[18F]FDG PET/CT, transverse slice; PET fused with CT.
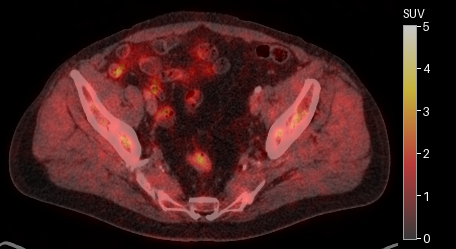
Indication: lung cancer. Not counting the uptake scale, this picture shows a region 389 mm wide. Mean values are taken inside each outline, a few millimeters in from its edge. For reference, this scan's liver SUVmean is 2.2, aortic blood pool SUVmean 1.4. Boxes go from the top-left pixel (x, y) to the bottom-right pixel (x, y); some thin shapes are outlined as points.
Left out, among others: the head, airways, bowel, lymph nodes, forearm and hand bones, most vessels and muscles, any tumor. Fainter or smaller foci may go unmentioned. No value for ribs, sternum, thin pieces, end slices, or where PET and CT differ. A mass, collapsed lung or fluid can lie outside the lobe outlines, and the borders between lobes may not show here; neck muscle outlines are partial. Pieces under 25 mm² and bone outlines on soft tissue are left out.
The slice passes through the pelvis.
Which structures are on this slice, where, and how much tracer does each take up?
The left iliac artery is at (253, 87) to (260, 95). Right iliac artery at (144, 90) to (151, 98). The left external iliac vein is at (250, 99) to (259, 114). The right iliac vein is at (146, 98) to (156, 114). The left gluteus maximus is at (246, 164) to (360, 217), SUVmean 0.7. Right gluteus maximus, outline (52, 161) (82, 164) (114, 176) (154, 202) (163, 215) (160, 218) (147, 217) (102, 195) (56, 183) (46, 169) (47, 162), SUVmean 0.7. Left gluteus medius (284, 88) to (365, 167): SUVmean 1.2. Right gluteus medius, (35, 91) to (120, 169), SUVmean 1.1. Left gluteus minimus outline (327, 84) (336, 84) (340, 89) (325, 123) (303, 143) (295, 144) (298, 136) (314, 120) (320, 106) (321, 91): SUVmean 1.0. Right gluteus minimus outline (66, 81) (71, 82) (83, 114) (109, 142) (111, 150) (84, 134) (73, 120) (64, 98) (63, 84): SUVmean 1.2. Left iliopsoas, (258, 62) to (319, 120), SUVmean 1.1. Right iliopsoas, (83, 68) to (142, 123), SUVmean 1.1. Left ilium (266, 79) to (319, 158) and (253, 184) to (262, 195): SUVmean 1.7. The right ilium is at outline (72, 70) (79, 71) (100, 103) (134, 131) (140, 147) (139, 158) (146, 159) (139, 170) (151, 192) (138, 183) (137, 168) (127, 166) (120, 153) (87, 118) (78, 88) (70, 75), SUVmean 1.6. Sacrum, (158, 190) to (252, 220), SUVmean 1.1.